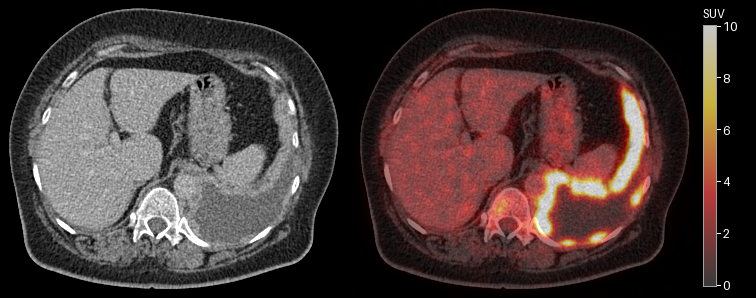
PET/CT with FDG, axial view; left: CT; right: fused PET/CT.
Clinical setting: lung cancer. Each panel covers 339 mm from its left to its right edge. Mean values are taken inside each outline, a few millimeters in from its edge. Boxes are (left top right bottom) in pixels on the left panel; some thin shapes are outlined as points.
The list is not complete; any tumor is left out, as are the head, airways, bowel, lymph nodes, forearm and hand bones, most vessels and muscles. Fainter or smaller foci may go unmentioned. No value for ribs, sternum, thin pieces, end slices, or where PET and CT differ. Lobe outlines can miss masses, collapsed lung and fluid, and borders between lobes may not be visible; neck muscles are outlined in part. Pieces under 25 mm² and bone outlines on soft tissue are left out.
The slice passes through the abdomen.
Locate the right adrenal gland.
At (136 183 142 188).
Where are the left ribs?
At (290 100 293 111) and (293 134 298 147) and (291 177 298 194) and (179 218 205 245) and (250 228 269 242).
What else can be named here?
Right ribs: (63 72 75 85) and (42 109 50 124) and (34 166 41 190) and (131 213 135 223) and (57 220 75 233)
Portal and splenic vein: (109 131 119 145)
Aorta: (174 174 198 199)
Left deep back muscles: (159 243 204 268); SUVmean 1.2
Liver: (39 68 198 228); SUVmean 2.1
Stomach: (186 74 232 165); SUVmean 2.2; in or next to it: peak above SUV 10, the top of the scale
Right deep back muscles: (96 234 148 261); SUVmean 0.9
Vertebra: (134 188 182 244); SUVmean 3.7
Inferior vena cava: (129 161 155 180); SUVmean 2.0
Spleen: (216 145 264 191)
There is increased uptake at (179 87 294 236), (278 182 293 207), (232 231 257 244) and (208 239 226 246) (brightest of these: peak above SUV 10, the top of the scale).